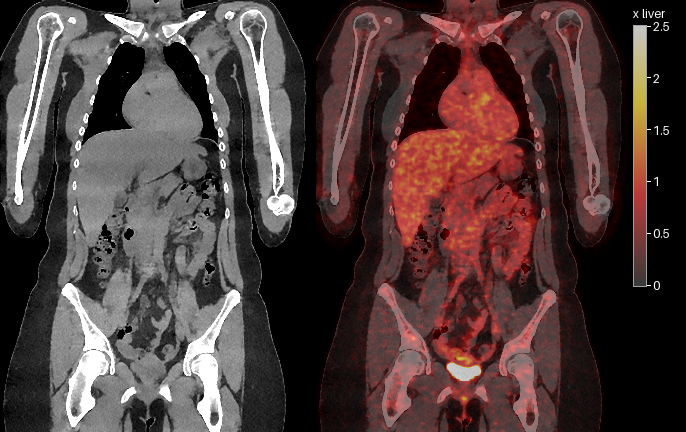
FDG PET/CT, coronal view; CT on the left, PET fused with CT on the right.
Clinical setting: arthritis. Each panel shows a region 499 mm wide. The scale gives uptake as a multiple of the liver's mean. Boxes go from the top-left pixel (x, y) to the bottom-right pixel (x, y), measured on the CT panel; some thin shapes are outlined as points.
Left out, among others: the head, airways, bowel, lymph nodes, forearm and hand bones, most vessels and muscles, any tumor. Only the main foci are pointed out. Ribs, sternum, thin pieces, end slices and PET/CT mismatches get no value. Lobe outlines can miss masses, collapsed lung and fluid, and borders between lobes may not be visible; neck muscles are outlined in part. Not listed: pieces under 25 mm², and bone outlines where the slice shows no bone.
The plane lies in the middle of the trunk.
Urinary bladder, (132, 366) to (165, 376), peak above 2.5 times the liver's mean, the top of the scale. Gallbladder (113, 194) to (125, 206): mean uptake 0.4 times the liver's. Liver (77, 129) to (205, 245): mean uptake on this slice 1.0 times the whole liver's mean. Right lower lobe: (83, 132) to (93, 140). Right middle lobe (85, 85) to (130, 133): mean uptake 0.1 times the liver's. Left upper lobe outline (174, 42) (179, 42) (186, 47) (195, 59) (197, 69) (204, 77) (212, 125) (217, 134) (214, 138) (202, 135) (204, 124) (201, 112) (192, 96) (180, 83) (175, 71) (166, 61) (163, 47): mean uptake 0.2 times the liver's. Right upper lobe (99, 42) to (144, 88): mean uptake 0.2 times the liver's. Pancreas, (133, 186) to (153, 220) and (157, 174) to (181, 195), mean uptake 0.6 times the liver's. Stomach, (183, 152) to (206, 179), mean uptake 0.7 times the liver's. The left thyroid lobe is at (154, 0) to (163, 10). Right thyroid lobe: (149, 0) to (154, 5). Myocardium (157, 91) to (201, 139): mean uptake 1.1 times the liver's. Right atrium, (122, 79) to (149, 123), mean uptake 0.8 times the liver's. The left ventricle is at (167, 100) to (196, 135), mean uptake 0.9 times the liver's. Right ventricle, (138, 96) to (168, 135), mean uptake 0.8 times the liver's. The aorta is at (154, 227) to (164, 256) and (144, 74) to (158, 89), mean uptake 0.6 times the liver's. Left common iliac artery at (159, 260) to (167, 281). Left iliac artery: (169, 293) to (178, 320). Right iliac artery: outline (143, 275) (145, 275) (145, 281) (144, 281) (143, 282) (143, 284) (142, 285) (142, 287) (141, 287) (140, 288) (140, 291) (138, 293) (138, 295) (135, 297) (135, 300) (134, 300) (131, 303) (131, 304) (128, 307) (127, 307) (126, 308) (126, 310) (127, 311) (128, 311) (127, 311) (126, 312) (126, 315) (122, 315) (122, 313) (123, 313) (124, 312) (124, 310) (125, 310) (126, 309) (126, 307) (127, 306) (127, 305) (128, 305) (129, 304) (129, 301) (130, 300) (130, 298) (131, 297) (131, 295) (132, 294) (132, 293) (134, 291) (134, 290) (135, 290) (136, 289) (136, 286) (137, 286) (139, 284) (139, 282) (140, 282) (141, 281) (141, 280) (142, 280) (143, 279). Left iliac vein: (175, 322) to (182, 340). Right iliac vein at (118, 316) to (126, 326) and (139, 267) to (143, 281). Portal and splenic vein at (132, 165) to (141, 174). The junction of the right ventricular outflow tract and the main pulmonary artery is at (158, 67) to (177, 91), mean uptake 0.9 times the liver's. Left gluteus medius (225, 305) to (242, 371): mean uptake 0.2 times the liver's. Right gluteus medius, (49, 297) to (71, 375), mean uptake 0.2 times the liver's. The left gluteus minimus is at (218, 316) to (229, 374), mean uptake 0.2 times the liver's. The right gluteus minimus is at (68, 308) to (83, 365), mean uptake 0.2 times the liver's. Left iliopsoas (176, 282) to (225, 339): mean uptake 0.2 times the liver's. Right iliopsoas (79, 271) to (129, 334): mean uptake 0.2 times the liver's. The left ilium and acetabulum are at outline (232, 290) (238, 292) (239, 300) (223, 318) (212, 350) (203, 351) (194, 356) (189, 365) (190, 374) (185, 374) (182, 370) (182, 363) (189, 343) (197, 340) (210, 327) (221, 312) (226, 297), mean uptake 0.6 times the liver's. Left pubic bone: (157, 385) to (170, 400). Right ilium and acetabulum, outline (65, 283) (71, 283) (75, 288) (82, 309) (106, 337) (113, 358) (113, 372) (109, 372) (109, 365) (101, 354) (83, 350) (85, 336) (79, 315) (72, 303) (61, 292), mean uptake 0.5 times the liver's. Right inferior pubic (ischiopubic) ramus at (121, 386) to (135, 402). Left clavicle outline (197, 10) (204, 11) (197, 18) (186, 21) (171, 35) (165, 35) (163, 25) (168, 22) (181, 21): mean uptake 0.6 times the liver's. Right clavicle, (105, 14) to (142, 35), mean uptake 0.6 times the liver's. The left femur is at (192, 355) to (221, 431), mean uptake 0.4 times the liver's. Right femur (66, 351) to (107, 427): mean uptake 0.4 times the liver's. Left humerus outline (250, 7) (256, 7) (265, 17) (262, 60) (265, 83) (268, 87) (268, 118) (270, 119) (270, 129) (284, 165) (284, 181) (277, 190) (281, 197) (281, 204) (277, 208) (269, 208) (268, 204) (269, 197) (275, 193) (273, 188) (271, 142) (269, 141) (269, 130) (264, 120) (252, 49) (240, 28) (240, 16): mean uptake 0.2 times the liver's. Right humerus, outline (48, 11) (53, 11) (57, 14) (62, 22) (62, 29) (57, 32) (50, 47) (36, 118) (34, 119) (29, 143) (20, 167) (22, 200) (20, 204) (16, 204) (14, 200) (16, 151) (18, 150) (19, 134) (21, 133) (21, 126) (27, 110) (35, 66) (37, 65) (39, 49) (37, 21) (40, 15), mean uptake 0.2 times the liver's. Left scapula at (225, 10) to (233, 18). The right scapula is at (69, 16) to (74, 21). Sternum at (142, 32) to (147, 39). The right ribs are at (107, 56) to (111, 63) and (96, 75) to (99, 83) and (90, 95) to (93, 104) and (83, 114) to (87, 121) and (79, 127) to (83, 135) and (75, 140) to (79, 150) and (74, 159) to (78, 166) and (72, 181) to (75, 189) and (73, 206) to (76, 214). The left ribs are at (180, 36) to (184, 44) and (195, 55) to (199, 63) and (204, 75) to (208, 83) and (209, 94) to (212, 103) and (213, 114) to (217, 120) and (218, 127) to (222, 136) and (219, 142) to (224, 150) and (220, 159) to (224, 168) and (224, 182) to (227, 191) and (225, 207) to (229, 217).